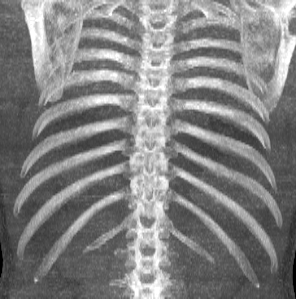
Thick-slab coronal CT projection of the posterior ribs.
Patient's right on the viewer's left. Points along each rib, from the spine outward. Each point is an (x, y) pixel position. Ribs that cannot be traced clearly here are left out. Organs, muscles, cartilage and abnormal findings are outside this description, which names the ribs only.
Right rib 1: (109, 6)
Right rib 2: (130, 7) (90, 6)
Right rib 3: (129, 24) (108, 18) (87, 16)
Right rib 4: (128, 42) (108, 35) (87, 32)
Right rib 5: (127, 61) (107, 54) (86, 54)
Right rib 6: (125, 78) (105, 73) (84, 77)
Right rib 7: (123, 100) (102, 99) (81, 104)
Right rib 8: (121, 123) (100, 127) (79, 133)
Right rib 9: (120, 145) (99, 152) (78, 161)
Right rib 10: (119, 168) (98, 176) (78, 187)
Right rib 11: (119, 195) (98, 206) (77, 225)
Right rib 12: (118, 229) (97, 242)
Left rib 1: (188, 1) (208, 12)
Left rib 2: (188, 10) (211, 1) (229, 13)
Left rib 3: (187, 26) (208, 22) (228, 23)
Left rib 4: (187, 45) (208, 41) (228, 45)
Left rib 5: (185, 64) (206, 61) (227, 65)
Left rib 6: (183, 83) (204, 81) (224, 86)
Left rib 7: (181, 104) (201, 106) (222, 111)
Left rib 8: (179, 126) (200, 133) (220, 142)
Left rib 9: (178, 147) (199, 159) (219, 170)
Left rib 10: (178, 171) (198, 184) (219, 197)
Left rib 11: (178, 198) (198, 212) (218, 232)
Left rib 12: (177, 234) (197, 248)